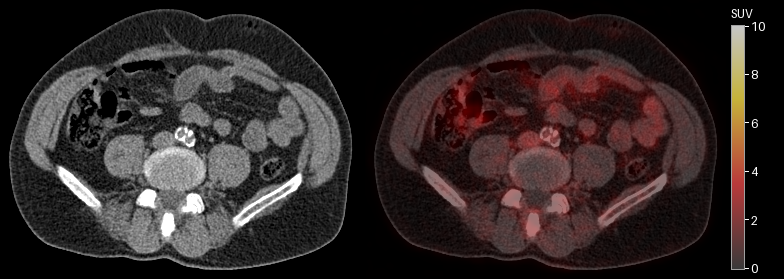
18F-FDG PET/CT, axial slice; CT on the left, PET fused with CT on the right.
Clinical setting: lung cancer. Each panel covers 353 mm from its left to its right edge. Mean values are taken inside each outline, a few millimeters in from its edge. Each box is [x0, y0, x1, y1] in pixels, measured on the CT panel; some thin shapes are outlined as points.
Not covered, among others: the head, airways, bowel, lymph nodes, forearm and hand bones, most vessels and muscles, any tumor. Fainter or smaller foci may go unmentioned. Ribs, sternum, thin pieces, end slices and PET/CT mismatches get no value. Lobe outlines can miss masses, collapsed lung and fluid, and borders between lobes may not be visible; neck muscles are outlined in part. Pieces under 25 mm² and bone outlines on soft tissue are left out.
Level of the iliac crests.
Outlined structures:
- Left common iliac artery: [184, 131, 194, 145]
- Right common iliac artery: [175, 128, 187, 139]
- Inferior vena cava: [155, 131, 171, 142]
- Left deep back muscles: [177, 214, 230, 253]; SUVmean about 0.8
- Right deep back muscles: [104, 203, 159, 249]; SUVmean about 0.7
- Left psoas: [208, 145, 247, 185]; SUVmean about 0.7
- Right psoas: [106, 136, 143, 176]; SUVmean about 0.8
- Left ilium: outline 298,173 302,178 294,190 266,205 239,227 232,224 243,208 284,185; SUVmean about 1.0
- Right ilium: outline 57,165 73,174 93,193 100,203 99,212 64,184 58,176; SUVmean about 1.0
- Vertebrae (parts of two levels): [137, 189, 154, 204] and [188, 193, 203, 212] and [144, 199, 153, 205] and [183, 202, 196, 212] and [161, 214, 174, 235]